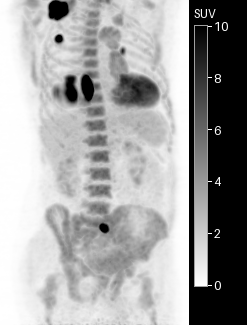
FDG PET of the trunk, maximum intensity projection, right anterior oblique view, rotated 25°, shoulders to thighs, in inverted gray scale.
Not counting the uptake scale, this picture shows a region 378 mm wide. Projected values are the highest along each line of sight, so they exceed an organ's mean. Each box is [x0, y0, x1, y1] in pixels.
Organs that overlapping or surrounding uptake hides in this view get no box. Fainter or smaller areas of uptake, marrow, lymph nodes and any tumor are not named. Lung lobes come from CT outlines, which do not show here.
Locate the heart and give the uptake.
At [81, 67, 166, 112]; peak above SUV 10, the top of the scale.
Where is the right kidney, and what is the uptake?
At [50, 154, 85, 202]; peak SUV 4.2 in this picture.
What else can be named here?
Spleen: [113, 107, 167, 154]; projected value about SUV 2.5
Left kidney: [117, 130, 153, 191]; peak SUV 4.5 in this picture
An area of increased uptake lies in the chest, covering [50, 28, 104, 108]; peak above SUV 10, the top of the scale. Increased uptake in the lower neck, right of the midline covers [46, 0, 77, 23] (peak above SUV 10, the top of the scale). Increased uptake at the levels from the lower neck down to the chest, near the midline covers [77, 0, 113, 30] (peak SUV 6.1 in this picture). Increased uptake over the sternum covers [109, 50, 128, 82] (peak SUV 5.3 in this picture). There is a focus of increased uptake over the sternum (peak SUV 5.1 in this picture), at [98, 26, 119, 39]. There is a focus of increased uptake over the left clavicle (peak SUV 4.9 in this picture), at [114, 16, 123, 25].
Further increased uptake at [98, 222, 109, 233] (peak above SUV 10, the top of the scale) lies outside the named organs, though on this projection it may overlap them.